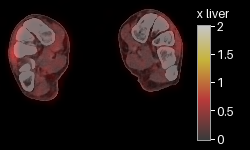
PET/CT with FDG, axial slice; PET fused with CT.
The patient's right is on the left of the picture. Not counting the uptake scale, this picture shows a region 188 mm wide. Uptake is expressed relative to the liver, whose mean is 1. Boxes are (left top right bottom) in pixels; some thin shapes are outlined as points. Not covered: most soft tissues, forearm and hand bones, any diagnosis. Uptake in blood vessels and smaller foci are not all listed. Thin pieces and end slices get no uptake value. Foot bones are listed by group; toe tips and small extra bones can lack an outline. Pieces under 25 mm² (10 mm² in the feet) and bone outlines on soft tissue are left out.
The slice passes through the ankles or feet.
[{"structure": "left metatarsal bones", "location": "(164 64 177 80)"}, {"structure": "right tarsal and metatarsal bones", "location": "(14 18 54 90)", "uptake": "mean uptake 0.1 times the liver's"}, {"structure": "left tarsal bones", "location": "(132 13 176 67)", "uptake": "mean uptake 0.1 times the liver's"}]